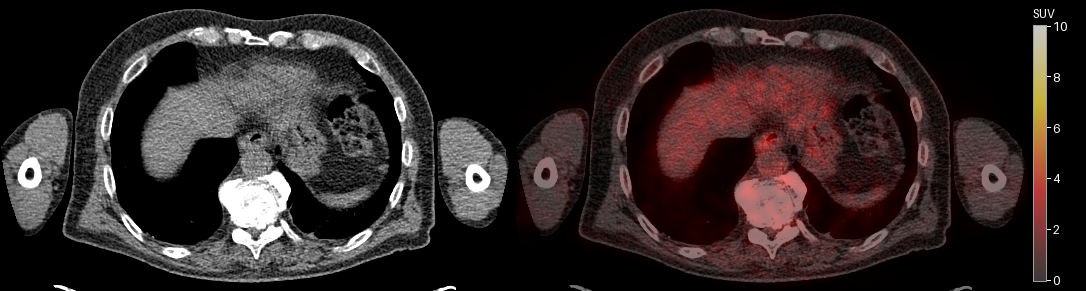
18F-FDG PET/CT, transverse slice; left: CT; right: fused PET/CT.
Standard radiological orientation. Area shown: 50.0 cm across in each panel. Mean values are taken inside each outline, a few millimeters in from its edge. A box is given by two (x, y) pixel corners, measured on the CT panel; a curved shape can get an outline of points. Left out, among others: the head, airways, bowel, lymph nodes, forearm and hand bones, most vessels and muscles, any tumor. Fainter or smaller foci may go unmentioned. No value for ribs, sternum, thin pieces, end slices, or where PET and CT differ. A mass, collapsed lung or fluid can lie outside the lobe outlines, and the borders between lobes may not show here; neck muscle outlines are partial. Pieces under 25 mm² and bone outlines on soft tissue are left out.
Lower chest and upper abdomen.
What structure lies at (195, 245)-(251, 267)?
Right deep back muscles, SUVmean about 1.0.
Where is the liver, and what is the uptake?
At (141, 83)-(236, 177); SUVmean about 2.0.
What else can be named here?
Aorta: (240, 148)-(271, 176); SUVmean about 1.7, similar to the liver
Left upper lobe: outline (355, 63) (376, 75) (384, 83) (387, 90) (374, 90) (369, 85) (368, 80) (357, 70)
Inferior vena cava: (201, 117)-(234, 137); SUVmean about 1.2, below the liver
Spleen: (318, 188)-(370, 207)
Vertebrae (parts of two levels): (264, 172)-(290, 196) and (220, 180)-(274, 227) and (280, 188)-(287, 210) and (261, 226)-(279, 236) and (234, 229)-(250, 236) and outline (277, 232) (279, 236) (266, 242) (259, 249) (257, 258) (247, 245) (232, 238) (232, 234) (236, 234) (257, 242) (263, 235)
Right ventricle: (244, 65)-(302, 99)
Left lower lobe: outline (374, 91) (390, 94) (399, 123) (399, 174) (387, 204) (373, 222) (350, 236) (318, 238) (316, 234) (306, 233) (292, 218) (288, 207) (291, 185) (278, 165) (280, 163) (293, 172) (303, 188) (323, 208) (348, 212) (370, 202) (385, 184) (392, 167) (391, 142) (385, 125) (374, 106) (363, 99); SUVmean about 0.7, well below the liver
Right humerus: (18, 157)-(41, 188); SUVmean about 0.7
Left humerus: (465, 164)-(489, 191); SUVmean about 0.6
Left ribs: (394, 97)-(405, 121) and (403, 142)-(411, 165) and (391, 182)-(402, 207) and (280, 220)-(300, 241) and (335, 229)-(371, 250)
Right ribs: (124, 55)-(146, 81) and (101, 108)-(113, 136) and (104, 165)-(114, 194) and (121, 214)-(140, 239) and (163, 248)-(189, 258)
Left deep back muscles: (261, 243)-(314, 265); SUVmean about 0.8
Right lower lobe: (111, 75)-(237, 244); SUVmean about 0.5, well below the liver
Right middle lobe: (144, 43)-(194, 84); SUVmean about 0.2, well below the liver
Stomach: (283, 111)-(327, 176); SUVmean about 1.6, below the liver
Sternum: (244, 32)-(267, 44)